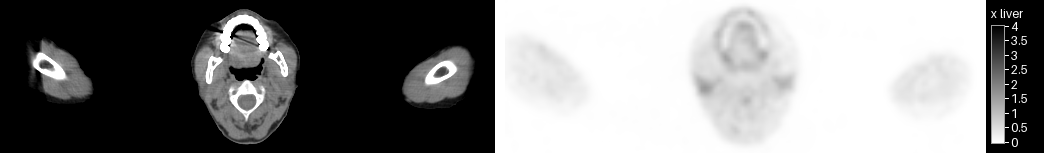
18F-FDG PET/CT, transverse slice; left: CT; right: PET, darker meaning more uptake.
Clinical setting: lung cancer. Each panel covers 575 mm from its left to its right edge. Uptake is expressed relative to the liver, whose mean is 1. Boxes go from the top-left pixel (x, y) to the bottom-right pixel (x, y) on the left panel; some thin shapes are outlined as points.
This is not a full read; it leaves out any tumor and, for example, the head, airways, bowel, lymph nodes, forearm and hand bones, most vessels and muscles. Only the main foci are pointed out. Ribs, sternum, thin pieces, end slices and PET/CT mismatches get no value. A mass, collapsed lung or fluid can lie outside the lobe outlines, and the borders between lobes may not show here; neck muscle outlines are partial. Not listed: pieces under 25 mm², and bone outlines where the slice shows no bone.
Level of the upper cervical spine.
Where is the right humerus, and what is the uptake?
At (34, 54) to (65, 79); mean uptake 0.3 times the liver's.
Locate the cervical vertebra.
Outline (246, 81) (258, 94) (262, 93) (261, 87) (264, 90) (262, 100) (246, 118) (231, 101) (229, 91) (232, 87) (232, 93) (236, 94) (239, 87).
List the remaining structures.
Left humerus: (426, 60) to (456, 83); mean uptake 0.4 times the liver's
Focal uptake at the level of the upper neck, far right of the midline, at (206, 84) to (214, 91): peak uptake 1.6 times the liver's mean.